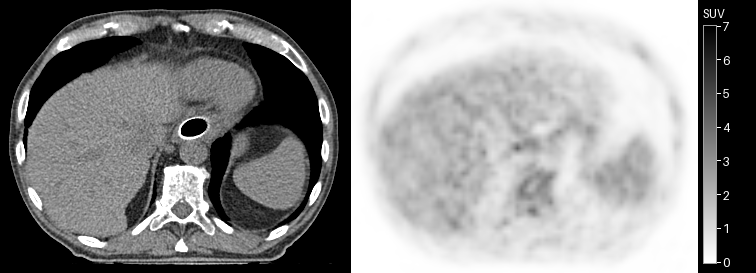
FDG PET/CT, transverse slice; left: CT; right: PET, darker meaning more uptake.
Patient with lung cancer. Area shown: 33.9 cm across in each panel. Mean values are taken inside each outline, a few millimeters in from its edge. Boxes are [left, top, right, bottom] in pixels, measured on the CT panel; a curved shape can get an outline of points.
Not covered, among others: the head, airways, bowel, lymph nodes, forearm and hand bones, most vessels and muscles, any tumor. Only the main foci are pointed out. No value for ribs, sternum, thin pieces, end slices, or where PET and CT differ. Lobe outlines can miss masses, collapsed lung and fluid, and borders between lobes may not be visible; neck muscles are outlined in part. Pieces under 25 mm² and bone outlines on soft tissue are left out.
Level of the lung bases and upper abdomen.
On this slice:
- Liver: [27, 62, 182, 235]; mean SUV 2.0
- Lower lobe of the left lung: outline 301,76 307,77 316,97 322,133 319,175 313,187 308,143 293,127 282,121 240,125 244,117 277,86 and [209, 136, 228, 218] and [292, 190, 311, 216]; mean SUV 0.3, well below the liver
- Lower lobe of the right lung: outline 55,71 77,73 52,90 26,124 30,91 41,73
- Middle lobe of the right lung: [43, 37, 139, 73]; mean SUV 0.2, well below the liver
- Upper lobe of the left lung: [246, 45, 303, 95]; mean SUV 0.2, well below the liver
- Spleen: [234, 136, 305, 209]; mean SUV 2.2, similar to the liver
- Stomach with its contents: [232, 131, 248, 155]
- Heart muscle: [217, 69, 256, 113]
- Right ventricle: [184, 59, 234, 98]; mean SUV 1.3, below the liver
- Aorta: [180, 140, 208, 162]; mean SUV 1.7, similar to the liver
- IVC: [140, 133, 160, 153]; mean SUV 1.3, below the liver
- Left paraspinal muscles: [187, 230, 251, 250]; mean SUV 0.9
- Right paraspinal muscles: [124, 226, 176, 250]; mean SUV 0.9
- Vertebrae (parts of two levels): [151, 165, 214, 233] and [175, 240, 186, 250]; mean SUV 2.6
- Right ribs: [18, 90, 28, 119] and [17, 142, 23, 162] and [27, 188, 40, 209] and [132, 202, 160, 233] and [78, 236, 103, 246]
- Left ribs: [281, 43, 305, 70] and [318, 99, 328, 122] and [321, 140, 328, 159] and [311, 182, 320, 204] and [214, 219, 233, 232] and [269, 226, 288, 239]